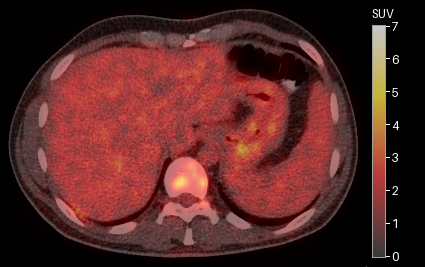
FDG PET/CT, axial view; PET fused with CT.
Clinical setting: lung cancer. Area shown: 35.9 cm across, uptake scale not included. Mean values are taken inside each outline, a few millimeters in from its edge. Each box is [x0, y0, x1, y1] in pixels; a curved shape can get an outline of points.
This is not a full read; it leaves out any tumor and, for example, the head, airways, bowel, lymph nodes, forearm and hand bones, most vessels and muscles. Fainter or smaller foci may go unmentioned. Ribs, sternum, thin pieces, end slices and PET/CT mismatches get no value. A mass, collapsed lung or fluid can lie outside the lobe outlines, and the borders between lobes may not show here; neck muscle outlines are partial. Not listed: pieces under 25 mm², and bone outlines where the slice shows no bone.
Abdominal level.
Liver, [44, 47, 237, 220], mean SUV 2.1. The lower lobe of the left lung is at [223, 196, 260, 223] and [269, 219, 285, 224]. Spleen, [224, 82, 331, 217], mean SUV 2.0. Stomach with its contents, [206, 78, 288, 172], mean SUV 2.4; within 1 cm of its outline or inside it: SUV up to 4.4 here. The aorta is at [198, 144, 219, 164], mean SUV 1.8. IVC at [163, 138, 173, 146]. The left paraspinal muscles are at [194, 219, 246, 244], mean SUV 0.7. Right paraspinal muscles [134, 218, 183, 243]: mean SUV 0.7. Sternum: [182, 40, 194, 47]. Vertebrae (parts of two levels) [164, 158, 206, 197] and [158, 202, 217, 223] and [184, 230, 193, 243]: mean SUV 2.6. The right ribs are at [52, 54, 74, 77] and [40, 102, 46, 124] and [38, 148, 45, 170] and [57, 198, 80, 224] and [109, 224, 134, 234]. The left ribs are at [298, 41, 320, 63] and [331, 93, 337, 118] and [331, 150, 339, 173] and [277, 208, 314, 232] and [227, 214, 249, 227].